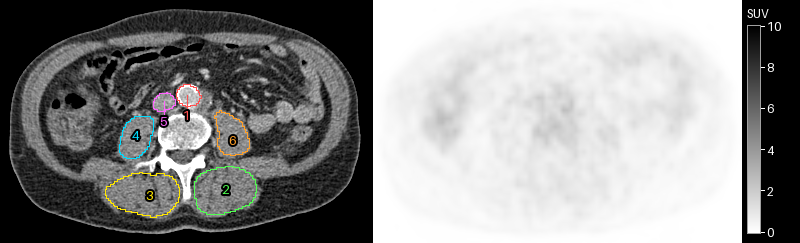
[18F]FDG PET/CT, axial slice; left: CT; right: PET, darker meaning more uptake.
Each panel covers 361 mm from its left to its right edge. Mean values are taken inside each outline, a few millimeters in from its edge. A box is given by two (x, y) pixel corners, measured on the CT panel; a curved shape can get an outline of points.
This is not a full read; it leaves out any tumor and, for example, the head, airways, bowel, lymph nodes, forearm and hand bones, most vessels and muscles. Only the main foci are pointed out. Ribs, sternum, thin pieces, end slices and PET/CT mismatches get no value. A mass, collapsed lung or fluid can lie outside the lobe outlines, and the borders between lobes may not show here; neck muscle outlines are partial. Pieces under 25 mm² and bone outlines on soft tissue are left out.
Abdominal level.
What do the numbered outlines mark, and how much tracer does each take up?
1: aorta, mean SUV 1.6
2: left paraspinal muscles, mean SUV 0.7
3: right paraspinal muscles, mean SUV 0.7
4: right psoas muscle, mean SUV 0.8
5: IVC, mean SUV 1.6
6: left psoas muscle, mean SUV 1.1
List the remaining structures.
Vertebra: outline (180, 113) (195, 113) (209, 122) (212, 129) (198, 148) (164, 150) (165, 157) (179, 166) (202, 158) (204, 166) (194, 169) (190, 176) (187, 198) (183, 197) (182, 181) (175, 169) (163, 169) (159, 160) (153, 169) (149, 165) (137, 166) (162, 154) (160, 122); mean SUV 1.6